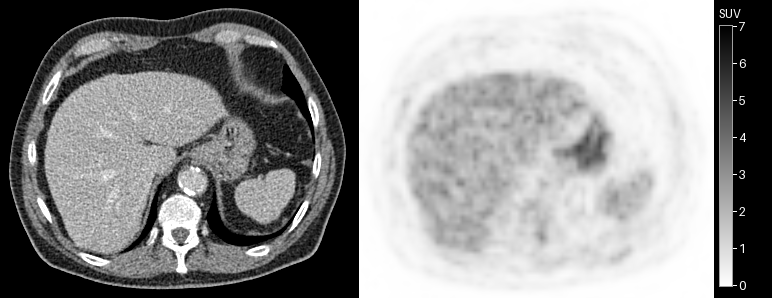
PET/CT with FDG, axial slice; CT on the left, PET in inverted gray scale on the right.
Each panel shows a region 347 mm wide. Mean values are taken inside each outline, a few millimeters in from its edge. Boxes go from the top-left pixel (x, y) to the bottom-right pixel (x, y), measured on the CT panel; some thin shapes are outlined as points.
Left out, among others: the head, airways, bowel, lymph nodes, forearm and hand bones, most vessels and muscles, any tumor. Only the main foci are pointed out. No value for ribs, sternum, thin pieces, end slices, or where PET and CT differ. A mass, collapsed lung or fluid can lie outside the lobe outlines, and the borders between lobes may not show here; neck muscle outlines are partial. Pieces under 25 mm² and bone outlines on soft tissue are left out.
Level of the lung bases and upper abdomen.
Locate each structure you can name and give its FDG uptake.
Outlined structures:
Liver: (45, 72) to (227, 252); mean SUV 2.2
Lower lobe of the left lung: outline (214, 201) (222, 225) (235, 235) (264, 236) (284, 229) (250, 245) (226, 242) (208, 222) and (288, 93) to (311, 129)
Lower lobe of the right lung: (131, 196) to (156, 248)
Upper lobe of the left lung: (282, 66) to (301, 94)
Spleen: (235, 169) to (294, 222); mean SUV 1.8
Stomach with its contents: outline (228, 119) (235, 119) (236, 124) (239, 119) (245, 124) (254, 145) (244, 172) (237, 177) (222, 178) (207, 161) (192, 157) (192, 152) (211, 141)
Aorta: (178, 167) to (207, 194); mean SUV 1.3
IVC: (143, 159) to (161, 172)
Left paraspinal muscles: (188, 247) to (244, 271); mean SUV 0.9
Right paraspinal muscles: (118, 249) to (176, 274); mean SUV 0.7
Vertebrae (parts of two levels): (158, 196) to (199, 242) and outline (197, 241) (196, 245) (185, 252) (185, 271) (178, 271) (177, 255) (173, 249) (163, 245) (163, 243) (171, 243) (174, 246) (182, 247)
Right ribs: (43, 77) to (57, 103) and (29, 144) to (34, 163) and (38, 199) to (51, 222) and (149, 229) to (157, 242) and (81, 253) to (108, 265)
Left ribs: (309, 99) to (318, 126) and (312, 155) to (319, 177) and (289, 203) to (307, 231) and (246, 246) to (268, 255)